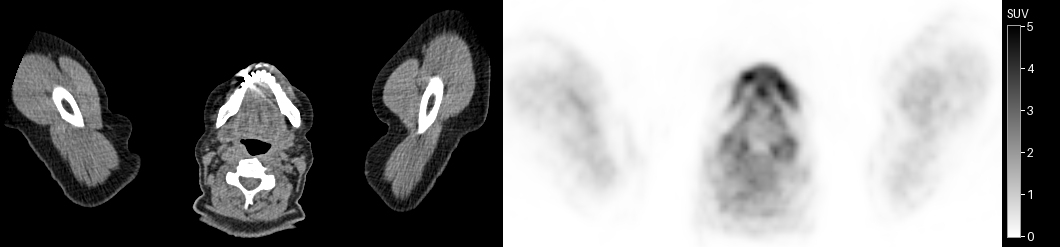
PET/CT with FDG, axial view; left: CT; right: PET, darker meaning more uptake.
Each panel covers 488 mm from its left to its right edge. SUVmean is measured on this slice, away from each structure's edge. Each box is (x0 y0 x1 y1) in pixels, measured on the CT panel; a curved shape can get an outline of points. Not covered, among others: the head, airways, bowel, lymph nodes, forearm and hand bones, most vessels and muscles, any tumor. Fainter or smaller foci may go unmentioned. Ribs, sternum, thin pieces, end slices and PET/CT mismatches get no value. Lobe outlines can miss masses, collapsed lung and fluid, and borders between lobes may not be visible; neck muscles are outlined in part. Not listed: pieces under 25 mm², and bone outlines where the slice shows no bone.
Level of the middle cervical spine.
[{"structure": "left humerus", "location": "(419 75 443 131)", "uptake": "mean SUV 1.0"}, {"structure": "right humerus", "location": "(52 86 82 125)", "uptake": "mean SUV 1.1"}, {"structure": "cervical vertebrae (parts of two levels)", "location": "(241 159 259 168) and outline 239,165 253,174 261,165 265,168 265,175 273,176 272,187 257,190 246,208 244,192 226,178 229,172 235,173"}]
Focal uptake at the level of the middle of the neck, over 4 cm in front of the spine, at (237 68 289 102): peak above the display maximum of SUV 5. A focus of increased uptake lies at the level of the middle of the neck, left of the midline, in front of the spine, at (271 148 274 154); SUV up to 3.4 here. There is a focus of increased uptake at the level of the middle of the neck, near the midline, in front of the spine (SUV up to 3.2 here), at (239 143 243 149).